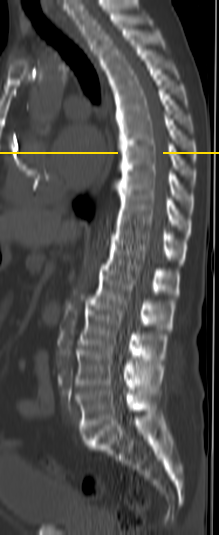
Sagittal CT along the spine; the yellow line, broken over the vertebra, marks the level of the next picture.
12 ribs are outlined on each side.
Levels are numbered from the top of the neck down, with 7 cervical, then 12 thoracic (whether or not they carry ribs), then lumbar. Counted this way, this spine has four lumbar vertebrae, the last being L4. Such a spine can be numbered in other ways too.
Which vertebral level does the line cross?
The slice is at T8.
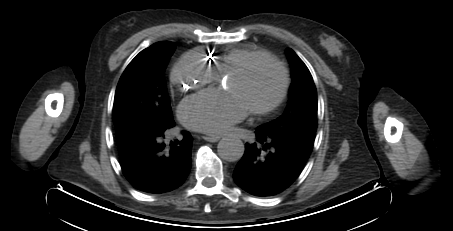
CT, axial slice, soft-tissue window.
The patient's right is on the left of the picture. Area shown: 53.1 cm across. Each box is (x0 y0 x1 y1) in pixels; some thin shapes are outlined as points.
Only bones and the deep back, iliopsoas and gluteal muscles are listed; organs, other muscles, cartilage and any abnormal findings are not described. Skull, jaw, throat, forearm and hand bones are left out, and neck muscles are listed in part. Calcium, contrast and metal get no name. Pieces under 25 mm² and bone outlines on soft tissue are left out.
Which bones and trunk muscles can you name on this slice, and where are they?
Labeled structures:
Part of T7: (205 204 209 211)
T8: outline 204,148 208,148 220,160 221,184 231,190 237,200 233,201 219,192 185,195 198,182 196,160 199,151
Left rib 4: (298 53 317 82)
Left rib 5: (318 99 323 119)
Left rib 6: (314 132 321 149)
Left rib 7: (299 162 312 183)
Left rib 8: (243 196 279 205) and (232 188 241 195)
Right rib 4: (124 41 148 67)
Right rib 5: (108 90 113 112)
Right rib 6: (106 128 112 148)
Right rib 7: (111 157 120 174)
Right rib 8: (130 191 155 200)
Sternum: (199 28 241 42)
Left humerus: (384 117 402 142)
Right humerus: (45 93 63 116)
Left paraspinal muscles: (212 197 242 211)
Right paraspinal muscles: (174 196 202 209)